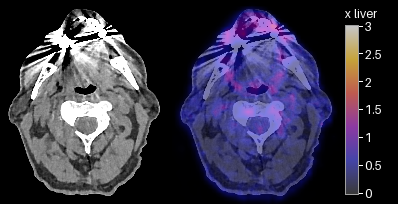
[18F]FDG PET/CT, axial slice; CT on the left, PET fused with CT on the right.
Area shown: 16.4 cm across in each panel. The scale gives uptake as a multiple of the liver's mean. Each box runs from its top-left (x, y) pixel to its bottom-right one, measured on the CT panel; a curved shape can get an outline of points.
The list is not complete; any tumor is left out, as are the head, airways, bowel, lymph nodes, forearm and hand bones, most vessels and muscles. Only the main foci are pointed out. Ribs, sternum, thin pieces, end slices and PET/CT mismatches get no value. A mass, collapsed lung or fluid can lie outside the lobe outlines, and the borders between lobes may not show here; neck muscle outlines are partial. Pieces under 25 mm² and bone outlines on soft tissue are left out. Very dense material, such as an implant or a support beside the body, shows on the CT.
Level of the upper cervical spine.
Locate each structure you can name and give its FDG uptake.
Cervical vertebra: (61, 101) to (111, 152); mean uptake 0.7 times the liver's